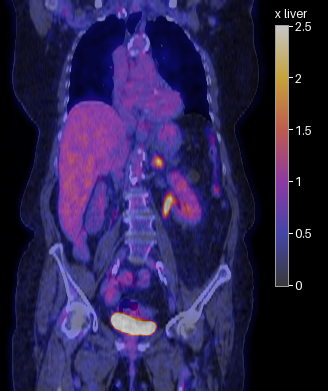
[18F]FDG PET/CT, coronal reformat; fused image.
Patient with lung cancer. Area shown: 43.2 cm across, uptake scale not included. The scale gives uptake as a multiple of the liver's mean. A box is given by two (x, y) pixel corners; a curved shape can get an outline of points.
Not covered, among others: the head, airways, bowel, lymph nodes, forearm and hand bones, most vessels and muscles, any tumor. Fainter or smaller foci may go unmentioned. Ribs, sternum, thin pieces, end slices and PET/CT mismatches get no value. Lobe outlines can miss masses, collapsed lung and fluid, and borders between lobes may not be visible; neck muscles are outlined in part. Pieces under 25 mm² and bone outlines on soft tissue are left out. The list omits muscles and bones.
The plane lies in the middle of the trunk.
On this slice:
Left adrenal gland: (151, 153)-(161, 168)
Urinary bladder: (111, 316)-(152, 334); peak above 2.5 times the liver's mean, the top of the scale
Left kidney: (168, 172)-(200, 224); mean uptake 0.9 times the liver's
Liver: (59, 100)-(124, 240); here 1.0 times the whole liver's mean
Left lower lobe: (184, 88)-(209, 118); mean uptake 0.2 times the liver's
Right lower lobe: (68, 94)-(110, 108)
Right middle lobe: (70, 75)-(112, 96); mean uptake 0.3 times the liver's
Left upper lobe: (146, 19)-(205, 96); mean uptake 0.3 times the liver's
Right upper lobe: (71, 16)-(124, 77); mean uptake 0.3 times the liver's
Pancreas: (168, 156)-(178, 165)
Stomach: (151, 125)-(181, 155); mean uptake 0.7 times the liver's
Myocardium: outline (163, 88) (168, 88) (169, 91) (176, 91) (180, 97) (182, 108) (180, 115) (177, 118) (173, 118) (172, 121) (165, 121) (164, 124) (154, 124) (153, 121) (148, 121) (147, 118) (144, 118) (143, 113) (147, 113) (151, 119) (166, 119) (167, 116) (171, 116) (175, 112) (176, 100) (169, 96) (168, 93) (157, 93) (157, 91) (162, 91)
Left atrium: (124, 81)-(153, 108); mean uptake 0.8 times the liver's
Right atrium: (113, 91)-(131, 115); mean uptake 0.7 times the liver's
Left ventricle: (146, 94)-(175, 118); mean uptake 0.8 times the liver's
Aorta: (129, 150)-(144, 180) and (130, 38)-(145, 55); mean uptake 0.8 times the liver's
Left iliac artery: (156, 263)-(166, 284)
Right iliac artery: (112, 263)-(118, 274)
Left external iliac vein: (168, 297)-(174, 312)
Left iliac vein: (146, 256)-(155, 268)
Right iliac vein: (114, 247)-(125, 265) and (100, 278)-(107, 296)
Inferior vena cava: (110, 138)-(128, 190) and (121, 116)-(135, 134); mean uptake 0.8 times the liver's
Pulmonary artery: (130, 56)-(153, 77); mean uptake 0.8 times the liver's
Increased uptake in or close to the left kidney lies at (164, 197)-(171, 215); peak above 2.5 times the liver's mean, the top of the scale.
Focal uptake in the left adrenal gland, at (157, 160)-(160, 165): peak above 2.5 times the liver's mean, the top of the scale.